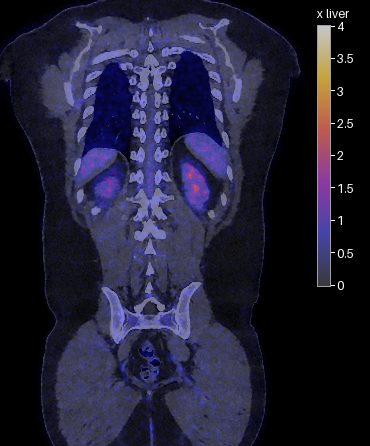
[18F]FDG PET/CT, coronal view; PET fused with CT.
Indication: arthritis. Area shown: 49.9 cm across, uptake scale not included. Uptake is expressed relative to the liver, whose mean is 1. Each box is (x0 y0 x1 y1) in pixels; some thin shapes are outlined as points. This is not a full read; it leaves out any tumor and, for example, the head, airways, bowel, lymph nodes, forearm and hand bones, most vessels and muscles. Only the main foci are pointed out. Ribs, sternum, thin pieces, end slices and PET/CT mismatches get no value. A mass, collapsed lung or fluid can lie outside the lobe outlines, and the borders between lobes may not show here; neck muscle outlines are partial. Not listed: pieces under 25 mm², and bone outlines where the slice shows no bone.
The plane lies in the back part of the trunk.
Left kidney (182 162 209 208): mean uptake 1.4 times the liver's. The right kidney is at (94 176 115 195). Liver, (77 147 116 184), here 0.8 times the whole liver's mean. Left lower lobe, (168 50 221 141), mean uptake 0.4 times the liver's. Right lower lobe (84 62 131 156): mean uptake 0.5 times the liver's. Spleen (184 132 226 176): mean uptake 0.9 times the liver's. Left deep back muscles, (155 209 199 294) and (152 24 171 53), mean uptake 0.2 times the liver's. Right deep back muscles, (96 220 144 303) and (127 26 147 61), mean uptake 0.3 times the liver's. The left gluteus maximus is at (169 325 248 445), mean uptake 0.3 times the liver's. The right gluteus maximus is at (58 321 135 445), mean uptake 0.3 times the liver's. The left gluteus medius is at (190 289 212 333), mean uptake 0.2 times the liver's. Right gluteus medius, (96 295 109 326), mean uptake 0.3 times the liver's. Left ilium (175 281 200 338): mean uptake 0.5 times the liver's. Right ilium (101 286 123 341): mean uptake 0.6 times the liver's. Sacrum (121 296 177 336): mean uptake 0.6 times the liver's. The left scapula is at outline 221,19 228,19 228,21 218,27 216,35 228,52 235,75 240,79 237,100 233,98 236,82 232,67 226,63 224,49 217,44 213,30 209,26 204,26 203,28 200,25 200,22 203,26 213,26. The right scapula is at outline 77,22 84,22 89,26 100,25 100,29 98,31 96,29 92,30 89,48 82,52 78,60 78,68 73,71 71,76 73,80 70,81 73,101 70,104 65,95 65,82 70,78 75,60 81,49 87,44 90,34 86,26 79,25. Vertebrae (parts of 15 levels), (149 27 151 34) and (147 41 153 50) and (161 46 167 55) and (130 49 137 55) and (144 52 158 64) and (133 65 165 80) and (152 76 162 89) and (138 79 146 89) and (140 92 145 105) and (154 92 159 105) and (140 110 145 123) and (154 111 159 123) and (140 127 144 140) and (154 127 159 140) and (138 146 143 160) and (154 146 160 160) and (136 169 142 181) and (154 169 160 183) and (151 187 172 214) and (130 189 146 215) and (158 206 165 218) and (133 207 140 220) and (121 214 126 219) and (140 219 158 239) and (159 229 165 238) and (133 230 139 239) and (144 239 154 253) and (146 262 153 273) and (145 281 151 291), mean uptake 0.5 times the liver's. The right ribs are at outline 123,49 128,53 108,56 107,58 98,60 93,64 94,57 99,54 and (121 62 132 69) and (85 71 98 80) and (129 76 135 84) and (83 87 93 98) and (132 92 139 101) and (83 106 92 118) and (132 109 139 118) and (77 127 85 141) and (133 127 138 136) and (130 151 135 159) and (74 159 79 174) and (130 174 134 181) and (77 190 82 203) and (91 209 98 214). Left ribs: (182 35 203 41) and (169 46 182 54) and (197 54 213 63) and (168 62 174 69) and (209 72 219 81) and (164 77 170 85) and (212 89 220 100) and (161 92 167 103) and (214 110 222 121) and (162 111 167 120) and (160 129 165 136) and (222 132 228 148) and (161 150 167 156) and (228 166 231 181) and (162 172 169 180) and (221 194 225 205) and (208 211 213 218).
Increased uptake in or close to the left kidney lies at (193 184 196 190); peak uptake 2.4 times the liver's mean.